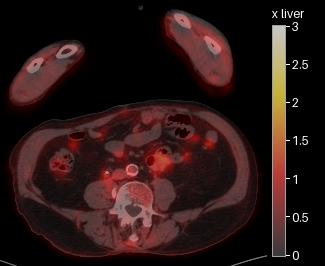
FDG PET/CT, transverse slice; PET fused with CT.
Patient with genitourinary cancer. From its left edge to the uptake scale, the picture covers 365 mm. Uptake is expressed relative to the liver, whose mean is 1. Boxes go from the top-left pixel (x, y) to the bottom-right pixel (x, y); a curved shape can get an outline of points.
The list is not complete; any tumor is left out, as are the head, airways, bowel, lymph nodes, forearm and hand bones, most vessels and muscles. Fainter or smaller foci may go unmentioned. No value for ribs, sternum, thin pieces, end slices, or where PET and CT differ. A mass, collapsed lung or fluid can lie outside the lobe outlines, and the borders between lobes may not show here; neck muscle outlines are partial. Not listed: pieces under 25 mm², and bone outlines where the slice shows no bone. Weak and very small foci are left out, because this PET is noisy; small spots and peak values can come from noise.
Abdominal level.
Aorta: (126, 164) to (137, 174). Inferior vena cava, (112, 168) to (126, 179), mean uptake 0.8 times the liver's. The left deep back muscles are at (139, 220) to (175, 246), mean uptake 0.5 times the liver's. Right deep back muscles (85, 218) to (127, 248): mean uptake 0.4 times the liver's. Left psoas (153, 178) to (173, 209): mean uptake 0.3 times the liver's. The right psoas is at (87, 181) to (111, 207), mean uptake 0.4 times the liver's. The vertebrae (parts of two levels) are at (109, 182) to (164, 226) and (121, 218) to (128, 226) and (143, 220) to (145, 225) and (130, 233) to (137, 241), mean uptake 0.6 times the liver's.